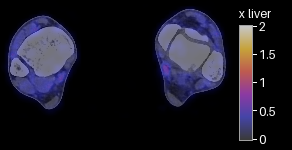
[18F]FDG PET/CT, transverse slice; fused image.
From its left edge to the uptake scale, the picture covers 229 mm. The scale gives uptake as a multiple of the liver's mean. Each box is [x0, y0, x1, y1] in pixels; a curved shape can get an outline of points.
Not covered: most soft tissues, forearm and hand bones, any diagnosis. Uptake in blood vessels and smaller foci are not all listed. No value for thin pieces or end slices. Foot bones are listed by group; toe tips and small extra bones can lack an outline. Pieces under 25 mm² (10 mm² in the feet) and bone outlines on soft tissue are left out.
Ankle or foot level.
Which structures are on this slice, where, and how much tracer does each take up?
Left fibula, [201, 51, 223, 81], mean uptake 0.1 times the liver's. Right fibula [11, 57, 28, 76]: mean uptake 0.1 times the liver's. Left tibia [160, 23, 211, 50]: mean uptake 0.1 times the liver's. Right tibia [17, 27, 74, 76]: mean uptake 0.1 times the liver's. The left tarsal bones are at [168, 31, 211, 70], mean uptake 0.1 times the liver's.